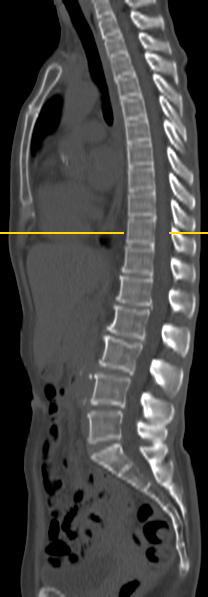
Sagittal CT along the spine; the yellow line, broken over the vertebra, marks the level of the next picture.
The line runs through the body of T11.
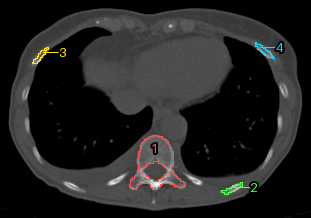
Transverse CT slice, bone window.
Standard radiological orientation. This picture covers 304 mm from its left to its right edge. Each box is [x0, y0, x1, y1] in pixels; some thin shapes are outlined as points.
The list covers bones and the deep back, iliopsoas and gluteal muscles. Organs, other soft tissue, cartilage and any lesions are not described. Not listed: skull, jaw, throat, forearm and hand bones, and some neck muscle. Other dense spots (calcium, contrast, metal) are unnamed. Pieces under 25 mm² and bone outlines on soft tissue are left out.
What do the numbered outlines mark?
1: T11 vertebra
2: left 10th rib
3: right 6th rib
4: left 6th rib
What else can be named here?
Left 7th rib: [280, 82, 286, 97]
Left 8th rib: [278, 115, 282, 129]
Left 9th rib: [261, 148, 273, 167]
Left 11th rib: [187, 175, 203, 185]
Right 7th rib: [23, 85, 28, 98]
Right 8th rib: [24, 116, 28, 132]
Right 9th rib: [33, 147, 42, 163]
Right 10th rib: [63, 181, 83, 191]
Right 11th rib: [106, 174, 124, 185]
Left deep back muscles: [158, 187, 214, 204]
Right deep back muscles: [106, 184, 149, 203]